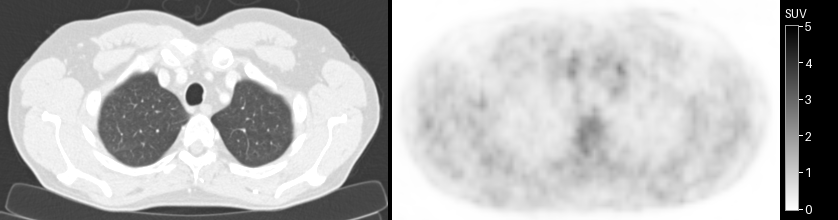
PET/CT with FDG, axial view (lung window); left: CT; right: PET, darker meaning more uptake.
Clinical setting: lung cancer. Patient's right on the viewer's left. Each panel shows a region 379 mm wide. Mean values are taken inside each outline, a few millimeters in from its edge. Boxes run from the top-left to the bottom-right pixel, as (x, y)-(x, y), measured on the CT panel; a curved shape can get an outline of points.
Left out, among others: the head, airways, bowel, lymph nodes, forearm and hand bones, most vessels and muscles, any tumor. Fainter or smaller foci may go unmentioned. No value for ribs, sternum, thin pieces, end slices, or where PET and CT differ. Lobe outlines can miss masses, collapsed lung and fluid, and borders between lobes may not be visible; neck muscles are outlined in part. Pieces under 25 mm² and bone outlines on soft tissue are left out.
Thoracic level.
Outlined structures:
- Upper lobe of the left lung: (211, 78)-(293, 167); mean SUV 0.6
- Upper lobe of the right lung: (97, 71)-(190, 167); mean SUV 0.6
- Left paraspinal muscles: (202, 163)-(230, 185); mean SUV 1.1
- Right paraspinal muscles: (162, 163)-(190, 185); mean SUV 1.1
- Left clavicle: (213, 47)-(232, 67); mean SUV 1.2
- Right clavicle: (162, 49)-(178, 64)
- Left scapula: outline (342, 115) (346, 119) (332, 128) (330, 143) (316, 168) (316, 173) (323, 180) (314, 185) (302, 181) (277, 196) (281, 185) (300, 177) (314, 165) (329, 138) (328, 121)
- Right scapula: outline (44, 112) (59, 118) (59, 143) (71, 164) (104, 182) (109, 188) (109, 195) (86, 179) (78, 177) (66, 183) (58, 177) (66, 171) (67, 165) (56, 141) (55, 125) (42, 118)
- Sternum: (167, 39)-(195, 54)
- Vertebrae (parts of two levels): (185, 115)-(213, 145) and outline (208, 152) (214, 154) (214, 159) (198, 168) (195, 178) (191, 166) (183, 161) (180, 154) (190, 154) (197, 158) and (165, 165)-(174, 171); mean SUV 2.0
- Right ribs: (117, 55)-(148, 82) and (86, 92)-(99, 114) and (83, 126)-(94, 144) and outline (95, 152) (131, 169) (154, 165) (175, 154) (160, 170) (132, 174) (108, 167) (98, 159)
- Left ribs: (245, 63)-(276, 88) and (294, 97)-(305, 121) and (291, 134)-(304, 154) and (229, 163)-(284, 178)